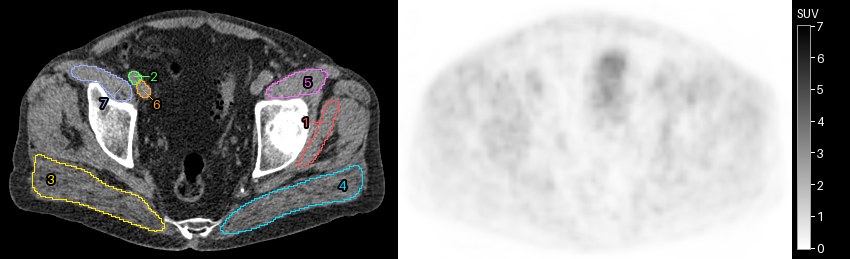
18F-FDG PET/CT, transverse slice; left: CT; right: PET, darker meaning more uptake.
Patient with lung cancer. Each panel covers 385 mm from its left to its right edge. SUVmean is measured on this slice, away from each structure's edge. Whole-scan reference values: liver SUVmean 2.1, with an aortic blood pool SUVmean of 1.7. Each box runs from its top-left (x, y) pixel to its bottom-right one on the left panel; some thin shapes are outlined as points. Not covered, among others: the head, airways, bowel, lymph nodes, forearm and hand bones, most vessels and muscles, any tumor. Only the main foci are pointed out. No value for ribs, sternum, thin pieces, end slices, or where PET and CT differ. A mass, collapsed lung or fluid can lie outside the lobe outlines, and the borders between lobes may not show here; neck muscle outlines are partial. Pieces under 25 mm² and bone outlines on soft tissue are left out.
Pelvic level.
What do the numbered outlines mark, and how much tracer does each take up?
1: left gluteus minimus, SUVmean 0.9
2: right external iliac artery
3: right gluteus maximus, SUVmean 0.6
4: left gluteus maximus, SUVmean 0.6
5: left iliopsoas, SUVmean 1.3
6: right external iliac vein
7: right iliopsoas, SUVmean 1.0
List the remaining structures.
Left external iliac or femoral artery: (259, 71) to (273, 84)
Left external iliac or femoral vein: (251, 78) to (264, 94)
Left gluteus medius: (316, 109) to (364, 171); SUVmean 0.9
Right gluteus medius: (29, 97) to (76, 161); SUVmean 1.0
Right gluteus minimus: outline (62, 88) (73, 92) (82, 119) (101, 151) (83, 144) (77, 132) (66, 122) (59, 99); SUVmean 1.1
Left ilium and acetabulum: (252, 98) to (307, 177); SUVmean 0.8
Right ilium: (88, 83) to (136, 167); SUVmean 1.2
Sacrum: (165, 217) to (218, 237); SUVmean 0.3
Left femur: (286, 127) to (293, 134)